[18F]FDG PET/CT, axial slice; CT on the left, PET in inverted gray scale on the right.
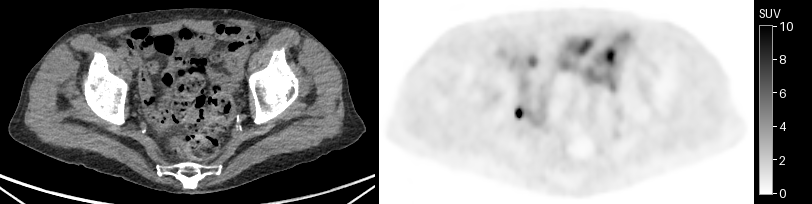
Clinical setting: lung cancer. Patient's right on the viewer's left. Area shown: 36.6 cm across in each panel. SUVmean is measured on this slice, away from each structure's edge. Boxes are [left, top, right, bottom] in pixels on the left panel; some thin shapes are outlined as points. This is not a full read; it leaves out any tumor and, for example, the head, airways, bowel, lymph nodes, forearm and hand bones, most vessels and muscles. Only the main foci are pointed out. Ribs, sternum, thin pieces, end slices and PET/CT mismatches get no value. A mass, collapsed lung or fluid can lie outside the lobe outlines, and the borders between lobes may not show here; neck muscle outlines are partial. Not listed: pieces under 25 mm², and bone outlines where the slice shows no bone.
Pelvic level.
Structures:
Left external iliac artery: [239, 48, 249, 61]
Right external iliac artery: [118, 48, 128, 58]
Left external iliac or femoral vein: [235, 61, 243, 80]
Right external iliac vein: [128, 57, 138, 69]
Left gluteus maximus: outline 333,112 337,112 341,119 340,128 334,135 271,156 236,175 227,174 230,164 255,145 295,125; SUVmean 1.1
Right gluteus maximus: outline 32,113 48,121 98,134 131,149 151,166 154,175 144,176 99,153 65,147 40,138 30,126; SUVmean 1.1
Left gluteus medius: [305, 51, 336, 116]; SUVmean 1.1
Right gluteus medius: [30, 59, 65, 121]; SUVmean 1.1
Left gluteus minimus: [286, 51, 311, 114]; SUVmean 1.1
Right gluteus minimus: [60, 57, 94, 116]; SUVmean 1.2
Left iliopsoas: [249, 34, 290, 70]; SUVmean 1.3
Right iliopsoas: outline 92,39 124,59 128,68 124,79 112,74 99,53 82,48; SUVmean 1.4
Left ilium and acetabulum: [250, 50, 297, 123]; SUVmean 0.9
Right ilium and acetabulum: [85, 54, 126, 124]; SUVmean 1.3
Sacrum: [156, 163, 221, 187]; SUVmean 0.9
There is also increased uptake at [225, 48, 236, 65], [198, 40, 212, 54], [136, 107, 144, 118] and [151, 59, 155, 65] (brightest of these: peak above SUV 10, the top of the scale), outside the named organs.